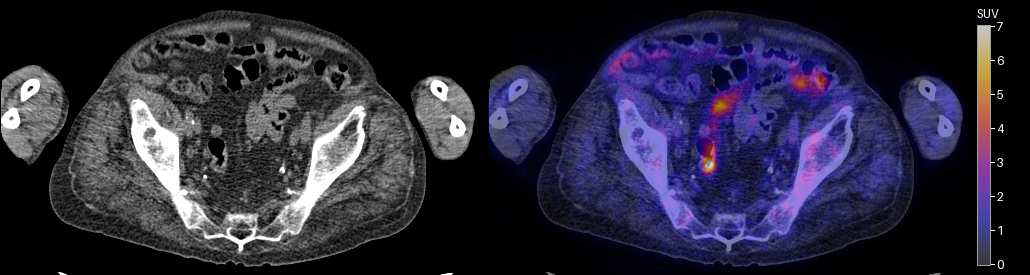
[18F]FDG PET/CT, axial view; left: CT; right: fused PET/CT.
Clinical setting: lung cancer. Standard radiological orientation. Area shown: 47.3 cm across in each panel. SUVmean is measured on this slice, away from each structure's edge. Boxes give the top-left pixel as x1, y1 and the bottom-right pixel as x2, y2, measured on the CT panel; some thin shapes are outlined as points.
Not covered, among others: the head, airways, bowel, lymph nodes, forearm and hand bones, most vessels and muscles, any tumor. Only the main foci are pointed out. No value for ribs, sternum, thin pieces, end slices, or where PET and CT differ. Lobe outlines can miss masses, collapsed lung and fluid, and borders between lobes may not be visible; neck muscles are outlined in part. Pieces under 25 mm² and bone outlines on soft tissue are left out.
Pelvic level.
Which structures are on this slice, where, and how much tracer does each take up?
[{"structure": "left iliac artery", "location": "x1=303 y1=111 x2=311 y2=140"}, {"structure": "right external iliac artery", "location": "x1=184 y1=107 x2=193 y2=123"}, {"structure": "left external iliac vein", "location": "x1=289 y1=127 x2=302 y2=145"}, {"structure": "right iliac vein", "location": "x1=192 y1=118 x2=200 y2=132 and x1=186 y1=129 x2=191 y2=135"}, {"structure": "left paraspinal muscles", "location": "x1=251 y1=244 x2=270 y2=254"}, {"structure": "right paraspinal muscles", "location": "x1=211 y1=240 x2=233 y2=252"}, {"structure": "left gluteus maximus", "location": "outline 371,201 382,204 384,214 354,223 320,242 301,243 304,236 338,209", "uptake": "mean SUV 0.5"}, {"structure": "right gluteus maximus", "location": "x1=84 y1=186 x2=191 y2=243", "uptake": "mean SUV 0.7"}, {"structure": "left gluteus medius", "location": "x1=331 y1=135 x2=407 y2=202", "uptake": "mean SUV 0.9"}, {"structure": "right gluteus medius", "location": "x1=80 y1=118 x2=130 y2=188", "uptake": "mean SUV 0.8"}, {"structure": "left gluteus minimus", "location": "outline 374,118 387,119 391,126 379,157 364,171 343,180 343,175 365,154", "uptake": "mean SUV 0.8"}, {"structure": "right gluteus minimus", "location": "outline 111,104 119,109 126,142 148,167 151,177 135,171 112,148 104,123 106,107", "uptake": "mean SUV 0.7"}, {"structure": "left iliopsoas muscle", "location": "outline 357,96 364,96 364,105 355,106 333,129 318,134 317,126 324,116 346,99", "uptake": "mean SUV 1.4"}, {"structure": "right iliopsoas muscle", "location": "x1=127 y1=86 x2=180 y2=132", "uptake": "mean SUV 1.4"}, {"structure": "left pelvic bone", "location": "outline 355,107 364,109 364,140 359,154 320,193 299,231 292,234 291,207 308,185 314,141 342,123", "uptake": "mean SUV 1.8"}, {"structure": "right iliac bone", "location": "outline 134,101 145,104 164,129 177,133 177,180 179,188 187,192 185,199 193,204 187,222 178,212 171,192 135,148 131,109", "uptake": "mean SUV 1.5"}, {"structure": "sacrum", "location": "x1=189 y1=204 x2=293 y2=251", "uptake": "mean SUV 1.3"}]
There is increased uptake outside the named organs at x1=216 y1=146 x2=226 y2=171, x1=225 y1=99 x2=240 y2=112, x1=308 y1=79 x2=316 y2=87 and x1=330 y1=78 x2=336 y2=84 (brightest of these: peak above the display maximum of SUV 7).